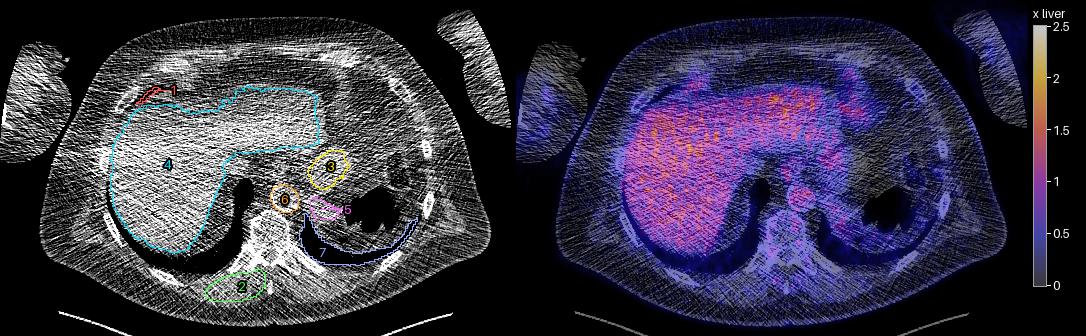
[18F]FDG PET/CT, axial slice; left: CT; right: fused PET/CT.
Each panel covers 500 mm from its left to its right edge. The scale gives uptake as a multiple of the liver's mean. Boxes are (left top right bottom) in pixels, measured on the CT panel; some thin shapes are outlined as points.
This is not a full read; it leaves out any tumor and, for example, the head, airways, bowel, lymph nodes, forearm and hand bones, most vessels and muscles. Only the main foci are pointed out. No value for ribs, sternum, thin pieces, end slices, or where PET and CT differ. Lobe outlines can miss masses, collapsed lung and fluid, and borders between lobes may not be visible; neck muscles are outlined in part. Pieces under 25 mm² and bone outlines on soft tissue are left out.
Lower chest and upper abdomen.
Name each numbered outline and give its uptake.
1: right middle lobe
2: right deep back muscles, mean uptake 0.3 times the liver's
3: stomach
4: liver, mean uptake on this slice 1.0 times the whole liver's mean
5: spleen, mean uptake 0.6 times the liver's
6: aorta, mean uptake 0.9 times the liver's
7: left lower lobe, mean uptake 0.2 times the liver's
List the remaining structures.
Right lower lobe: outline 244,179 251,182 252,199 240,216 240,246 220,269 212,273 173,272 149,264 121,235 107,204 109,197 115,218 141,247 166,256 189,256 212,247 226,235 232,216 230,194; mean uptake 0.3 times the liver's
Inferior vena cava: (224 157 246 175); mean uptake 0.6 times the liver's
Left deep back muscles: (276 271 339 299); mean uptake 0.4 times the liver's
Vertebrae (parts of two levels): (243 211 299 273) and (268 283 271 293); mean uptake 0.5 times the liver's
Right ribs: (100 150 108 169) and (104 212 119 239) and (228 245 248 272) and (150 269 177 284)
Left ribs: (422 139 430 156) and (423 193 433 214) and (292 245 324 272) and (378 251 401 270)